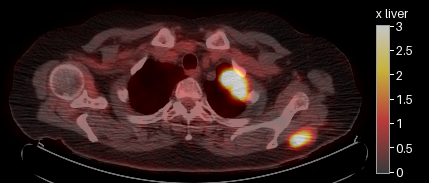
PET/CT with FDG, axial slice; fused image.
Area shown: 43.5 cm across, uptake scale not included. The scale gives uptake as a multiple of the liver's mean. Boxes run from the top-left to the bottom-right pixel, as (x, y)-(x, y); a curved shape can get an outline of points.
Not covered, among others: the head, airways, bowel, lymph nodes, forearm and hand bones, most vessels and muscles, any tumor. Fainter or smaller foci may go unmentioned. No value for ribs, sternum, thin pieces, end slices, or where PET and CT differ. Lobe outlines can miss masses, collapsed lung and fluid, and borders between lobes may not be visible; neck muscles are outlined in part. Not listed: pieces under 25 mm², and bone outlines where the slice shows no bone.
Level of the thoracic inlet.
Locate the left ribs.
At (233, 62)-(244, 76) and (248, 91)-(258, 103) and outline (202, 97) (219, 117) (247, 120) (240, 126) (228, 126) (219, 123) (211, 117) (212, 114) (209, 110) (202, 105).
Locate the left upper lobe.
At (204, 64)-(242, 116).
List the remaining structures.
Right humerus: (49, 63)-(84, 102); mean uptake 0.3 times the liver's
Left clavicle: (207, 32)-(229, 49); mean uptake 0.5 times the liver's
Vertebrae (parts of two levels): (175, 78)-(201, 98) and (164, 102)-(211, 121) and (186, 135)-(190, 139); mean uptake 0.6 times the liver's
Right scapula: outline (84, 90) (89, 97) (101, 96) (106, 101) (104, 107) (89, 109) (86, 117) (95, 140) (91, 140) (77, 123) (84, 109) (73, 107) (69, 103); mean uptake 0.4 times the liver's
Left deep back muscles: (192, 118)-(212, 138); mean uptake 0.4 times the liver's
Right clavicle: (150, 29)-(173, 46); mean uptake 0.5 times the liver's
Right upper lobe: (129, 62)-(183, 113); mean uptake 0.3 times the liver's
Right ribs: (132, 58)-(144, 74) and (118, 90)-(128, 101) and outline (173, 99) (172, 105) (166, 110) (163, 117) (153, 122) (139, 123) (132, 121) (130, 118) (151, 115)
Right deep back muscles: (162, 115)-(184, 136); mean uptake 0.3 times the liver's
Left scapula: outline (299, 92) (306, 95) (307, 107) (293, 114) (289, 125) (278, 136) (275, 146) (267, 146) (274, 135) (274, 131) (267, 126) (233, 138) (233, 135) (246, 127) (274, 121); mean uptake 0.4 times the liver's
A focus of increased uptake lies in the chest, left of the midline, next to the left upper lobe and a left rib, at (218, 67)-(248, 100); peak over 3 x liver, where the scale ends. There is a focus of increased uptake at the level of the lower neck or upper chest, 13 cm left of the midline (peak over 3 x liver, where the scale ends), at (289, 130)-(311, 147).